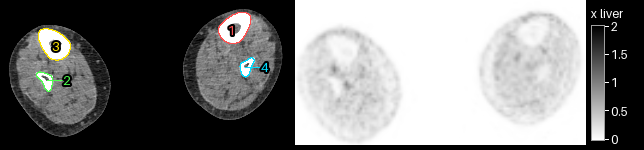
PET/CT with FDG, transverse slice; CT on the left, PET in inverted gray scale on the right.
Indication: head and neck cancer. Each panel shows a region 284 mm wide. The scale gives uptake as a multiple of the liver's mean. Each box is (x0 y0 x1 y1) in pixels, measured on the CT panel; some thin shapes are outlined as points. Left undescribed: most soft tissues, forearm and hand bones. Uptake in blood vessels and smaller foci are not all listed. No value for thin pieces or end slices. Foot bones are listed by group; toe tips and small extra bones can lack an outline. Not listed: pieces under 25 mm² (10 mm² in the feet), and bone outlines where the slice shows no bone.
Lower legs.
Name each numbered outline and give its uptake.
1: left tibia, mean uptake 0.1 times the liver's
2: right fibula
3: right tibia, mean uptake 0.2 times the liver's
4: left fibula